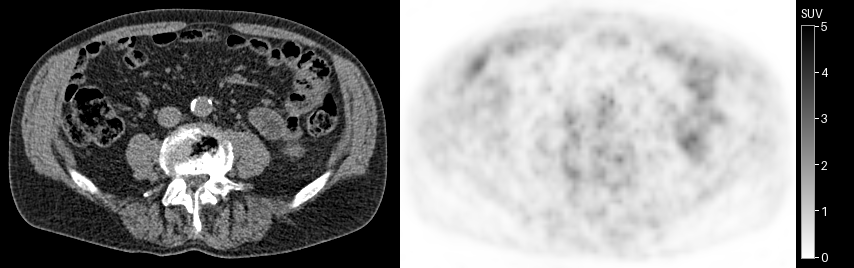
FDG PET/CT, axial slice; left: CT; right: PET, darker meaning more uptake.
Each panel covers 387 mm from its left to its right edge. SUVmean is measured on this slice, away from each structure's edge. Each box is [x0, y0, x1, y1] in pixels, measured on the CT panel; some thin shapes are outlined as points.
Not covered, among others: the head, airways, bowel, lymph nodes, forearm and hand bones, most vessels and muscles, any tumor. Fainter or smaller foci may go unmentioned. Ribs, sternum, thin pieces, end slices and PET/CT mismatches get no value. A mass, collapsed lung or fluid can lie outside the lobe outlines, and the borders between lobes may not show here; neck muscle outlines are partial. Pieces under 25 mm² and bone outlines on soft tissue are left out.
Level of the iliac crests.
Left kidney at [285, 145, 303, 155]. Aorta, [191, 96, 212, 115], SUVmean about 1.5. Inferior vena cava, [157, 107, 181, 126], SUVmean about 1.5. Left deep back muscles, [205, 198, 269, 246], SUVmean about 0.7. The right deep back muscles are at [122, 204, 189, 244], SUVmean about 0.6. Left psoas [230, 131, 267, 177]: SUVmean about 0.7. The right psoas is at [128, 135, 158, 178], SUVmean about 0.8. Left ilium at outline 328,170 330,175 326,184 312,197 298,206 288,206 302,188 320,178. Right ilium: outline 68,167 89,179 98,188 101,195 83,191 81,187 77,186 68,172. Vertebrae (parts of two levels), [176, 155, 243, 195] and [162, 178, 184, 204] and [202, 190, 215, 203] and [173, 192, 192, 211] and [144, 192, 152, 195] and [194, 202, 196, 223] and [196, 218, 199, 229], SUVmean about 1.2.